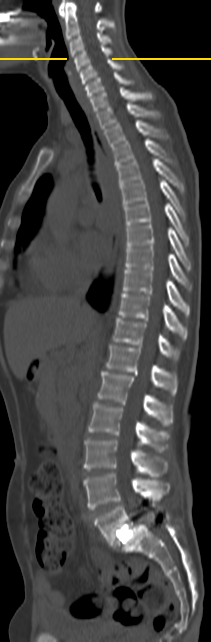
The yellow line on this side view shows where the following axial slice lies.
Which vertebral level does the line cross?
Level: C4.
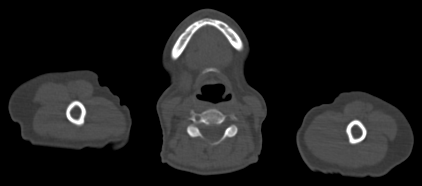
CT, axial slice, bone window.
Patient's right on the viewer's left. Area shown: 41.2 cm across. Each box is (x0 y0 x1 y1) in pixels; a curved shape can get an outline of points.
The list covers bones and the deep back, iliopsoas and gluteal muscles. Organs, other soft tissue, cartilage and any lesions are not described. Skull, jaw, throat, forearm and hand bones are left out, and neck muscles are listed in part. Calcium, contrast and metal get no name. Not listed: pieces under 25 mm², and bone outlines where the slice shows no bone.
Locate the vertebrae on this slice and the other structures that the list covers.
| Structure | Location |
|---|---|
| C4 | (187 110 225 136) and (230 114 235 119) |
| part of C5 | (213 125 237 143) |
| left humerus | (345 119 366 145) |
| right humerus | (66 101 86 126) |